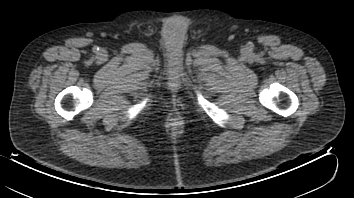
Transverse CT slice, soft-tissue window.
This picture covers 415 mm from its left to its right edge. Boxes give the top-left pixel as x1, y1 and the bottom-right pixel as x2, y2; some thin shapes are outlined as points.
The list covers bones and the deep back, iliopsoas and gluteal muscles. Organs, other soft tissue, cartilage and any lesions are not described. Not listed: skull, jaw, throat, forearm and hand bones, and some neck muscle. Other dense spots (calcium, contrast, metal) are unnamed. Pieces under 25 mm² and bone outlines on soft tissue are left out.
The slice passes through the pelvis.
The left inferior pubic (ischiopubic) ramus and ischium are at x1=197 y1=92 x2=227 y2=125. Right ischium at x1=128 y1=100 x2=145 y2=117. Left femur: x1=260 y1=83 x2=298 y2=116. Right femur: x1=54 y1=86 x2=92 y2=119. The left gluteus maximus is at x1=205 y1=125 x2=292 y2=165. Right gluteus maximus at x1=56 y1=130 x2=146 y2=166.